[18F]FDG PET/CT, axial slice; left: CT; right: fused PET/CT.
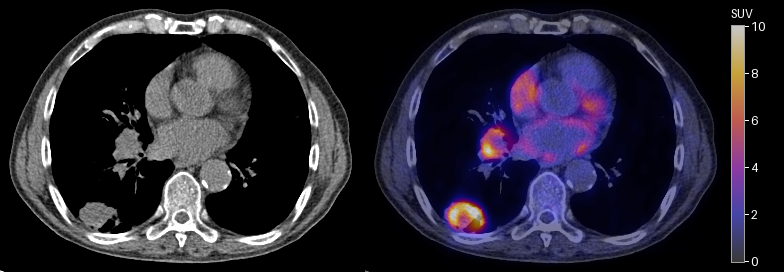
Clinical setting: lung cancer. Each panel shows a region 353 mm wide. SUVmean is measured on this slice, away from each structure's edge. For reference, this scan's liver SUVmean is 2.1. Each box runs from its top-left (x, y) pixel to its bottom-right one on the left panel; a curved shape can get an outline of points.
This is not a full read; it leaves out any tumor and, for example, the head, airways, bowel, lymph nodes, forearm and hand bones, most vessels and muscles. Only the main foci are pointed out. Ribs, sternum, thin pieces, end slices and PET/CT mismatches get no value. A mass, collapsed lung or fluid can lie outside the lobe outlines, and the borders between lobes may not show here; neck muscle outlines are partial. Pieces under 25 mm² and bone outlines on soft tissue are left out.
The slice passes through the chest.
| Structure | Location | Uptake |
|---|---|---|
| left lower lobe | (207, 116) to (309, 234) | SUVmean 0.4, well below the liver |
| right lower lobe | (50, 130) to (173, 232) | SUVmean 0.5, well below the liver |
| right middle lobe | (50, 35) to (198, 137) | SUVmean 0.4, well below the liver |
| left upper lobe | (204, 35) to (307, 151) | SUVmean 0.3, well below the liver |
| right upper lobe | (104, 35) to (123, 40) | - |
| myocardium | (216, 90) to (243, 115) | peak SUV 6.0 in this picture |
| left atrium | (159, 118) to (226, 158) | SUVmean 2.2, similar to the liver |
| right atrium | (142, 67) to (170, 117) | SUVmean 4.8, well above the liver |
| right ventricle | (193, 53) to (238, 91) | SUVmean 1.8, similar to the liver |
| aorta | (171, 79) to (206, 114) and (199, 159) to (230, 192) | SUVmean 1.6, below the liver |
| left deep back muscles | (187, 235) to (227, 254) | SUVmean 0.8 |
| right deep back muscles | (138, 235) to (175, 251) | SUVmean 0.8 |
| sternum | (166, 19) to (202, 33) | - |
| vertebrae (parts of two levels) | (147, 172) to (215, 242) and (176, 233) to (186, 245) | SUVmean 1.6 |
| right ribs | (68, 39) to (94, 65) and (44, 90) to (55, 118) and (42, 138) to (50, 168) and (50, 186) to (70, 223) and (156, 206) to (163, 216) and (87, 232) to (132, 243) | - |
| left ribs | (268, 39) to (300, 75) and (308, 103) to (317, 126) and (308, 146) to (318, 169) and (293, 187) to (309, 222) and (201, 211) to (205, 219) and (236, 232) to (278, 244) | - |
A focus of increased uptake lies in the right lung field, in or next to the right lower lobe, at (80, 198) to (122, 233); peak above SUV 10, the top of the scale. A focus of increased uptake lies in the chest, right of the midline, next to the right middle lobe and the right lower lobe, at (114, 123) to (149, 161); peak above SUV 10, the top of the scale.